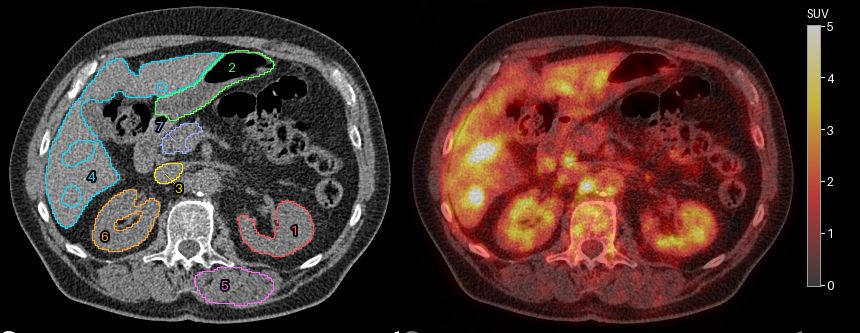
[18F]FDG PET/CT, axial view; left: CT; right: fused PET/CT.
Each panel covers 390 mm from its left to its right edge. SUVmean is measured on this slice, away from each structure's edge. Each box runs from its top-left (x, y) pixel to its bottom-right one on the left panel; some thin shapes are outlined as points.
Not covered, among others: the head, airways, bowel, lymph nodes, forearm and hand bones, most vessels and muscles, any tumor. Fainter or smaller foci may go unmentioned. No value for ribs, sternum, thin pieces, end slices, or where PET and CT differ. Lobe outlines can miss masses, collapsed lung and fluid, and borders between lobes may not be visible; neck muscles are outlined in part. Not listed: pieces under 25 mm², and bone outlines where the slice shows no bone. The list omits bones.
Abdomen.
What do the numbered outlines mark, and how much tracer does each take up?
1: left kidney, SUVmean 2.7
2: stomach, SUVmean 1.2; in or next to it: peak SUV 4.2 in this picture
3: inferior vena cava, SUVmean 2.1
4: liver, SUVmean 2.4
5: left deep back muscles, SUVmean 0.8
6: right kidney, SUVmean 2.8
7: pancreas, SUVmean 1.4
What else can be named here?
Gallbladder: (82, 100) to (111, 137); SUVmean 2.2
Aorta: (192, 167) to (221, 194); SUVmean 2.2
Portal and splenic vein: (186, 132) to (213, 148)
Right deep back muscles: (103, 264) to (182, 299); SUVmean 0.7
Left psoas: (219, 224) to (230, 248)
Right psoas: (155, 232) to (162, 245)
Further areas of uptake in the abdomen or pelvis: (65, 142) to (93, 163), (65, 188) to (79, 205), (178, 181) to (189, 190) and (164, 158) to (169, 164); brightest of these: peak above SUV 5, the top of the scale.